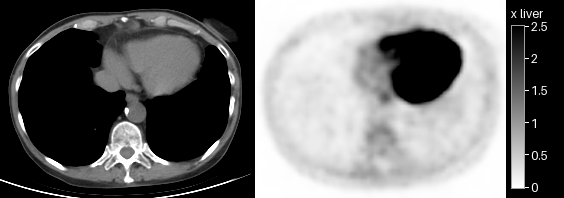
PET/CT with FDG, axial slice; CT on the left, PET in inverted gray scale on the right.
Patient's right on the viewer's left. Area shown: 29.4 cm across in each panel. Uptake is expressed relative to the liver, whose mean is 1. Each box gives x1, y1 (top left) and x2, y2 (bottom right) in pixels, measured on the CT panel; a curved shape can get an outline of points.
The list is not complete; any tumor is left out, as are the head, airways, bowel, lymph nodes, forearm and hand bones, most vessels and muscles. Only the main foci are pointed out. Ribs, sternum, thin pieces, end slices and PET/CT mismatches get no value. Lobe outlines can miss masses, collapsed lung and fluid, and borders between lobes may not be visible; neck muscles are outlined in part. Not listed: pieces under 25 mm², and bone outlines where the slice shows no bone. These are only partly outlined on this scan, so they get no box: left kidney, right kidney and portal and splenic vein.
The slice passes through the chest.
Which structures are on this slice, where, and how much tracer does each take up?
On this slice:
- Lower lobe of the left lung: x1=146 y1=47 x2=230 y2=160; about 0.3 x liver
- Lower lobe of the right lung: x1=18 y1=51 x2=125 y2=165; about 0.2 x liver
- Middle lobe of the right lung: x1=36 y1=29 x2=101 y2=65; about 0.1 x liver
- Upper lobe of the left lung: x1=209 y1=46 x2=216 y2=49
- Heart muscle: x1=141 y1=41 x2=200 y2=96; peak above the display maximum of 2.5 x liver
- Right atrium: x1=103 y1=52 x2=129 y2=83
- Left ventricle: x1=155 y1=48 x2=194 y2=86
- Right ventricle: x1=123 y1=34 x2=184 y2=73; above the display maximum of 2.5 x liver
- Aorta: x1=126 y1=102 x2=145 y2=122; about 0.6 x liver
- IVC: x1=95 y1=72 x2=118 y2=91
- Left paraspinal muscles: x1=132 y1=165 x2=178 y2=181; about 0.7 x liver
- Right paraspinal muscles: x1=85 y1=167 x2=123 y2=181; about 0.9 x liver
- Vertebrae (parts of two levels): x1=105 y1=122 x2=150 y2=169 and x1=125 y1=173 x2=132 y2=182; about 1.0 x liver
- Right ribs: x1=26 y1=45 x2=38 y2=57 and x1=16 y1=76 x2=21 y2=91 and x1=18 y1=114 x2=25 y2=132 and x1=91 y1=147 x2=110 y2=166 and x1=46 y1=158 x2=65 y2=170
- Left ribs: x1=218 y1=45 x2=228 y2=58 and x1=228 y1=72 x2=233 y2=85 and x1=229 y1=98 x2=234 y2=115 and x1=202 y1=141 x2=218 y2=159 and x1=143 y1=144 x2=167 y2=164
There is a focus of increased uptake in the chest, near the midline, next to the lower lobe of the right lung and the aorta (up to 1.7 x liver), at x1=126 y1=92 x2=134 y2=100.